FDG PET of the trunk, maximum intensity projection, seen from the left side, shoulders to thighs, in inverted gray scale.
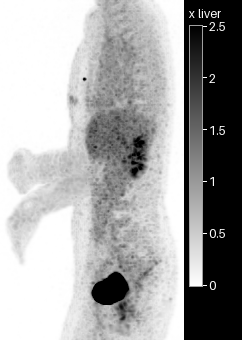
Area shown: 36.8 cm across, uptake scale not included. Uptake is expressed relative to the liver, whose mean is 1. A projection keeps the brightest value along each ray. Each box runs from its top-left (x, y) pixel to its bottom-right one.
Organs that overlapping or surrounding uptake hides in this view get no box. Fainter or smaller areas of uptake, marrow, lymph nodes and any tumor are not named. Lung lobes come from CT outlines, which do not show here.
[{"structure": "heart", "location": "(82, 71) to (126, 125)", "uptake": "peak uptake 1.5 times the liver's mean"}, {"structure": "liver", "location": "(78, 109) to (152, 186)", "uptake": "projected value about 1.3 x the liver's mean"}, {"structure": "urinary bladder", "location": "(89, 271) to (128, 305)", "uptake": "peak above 2.5 times the liver's mean, the top of the scale"}, {"structure": "kidney region", "location": "(117, 130) to (149, 184)", "uptake": "peak above 2.5 times the liver's mean, the top of the scale"}]